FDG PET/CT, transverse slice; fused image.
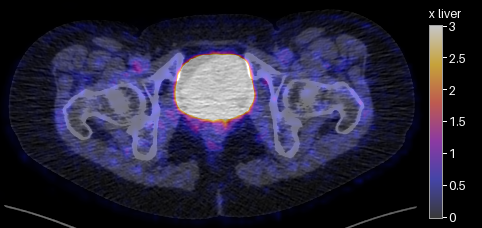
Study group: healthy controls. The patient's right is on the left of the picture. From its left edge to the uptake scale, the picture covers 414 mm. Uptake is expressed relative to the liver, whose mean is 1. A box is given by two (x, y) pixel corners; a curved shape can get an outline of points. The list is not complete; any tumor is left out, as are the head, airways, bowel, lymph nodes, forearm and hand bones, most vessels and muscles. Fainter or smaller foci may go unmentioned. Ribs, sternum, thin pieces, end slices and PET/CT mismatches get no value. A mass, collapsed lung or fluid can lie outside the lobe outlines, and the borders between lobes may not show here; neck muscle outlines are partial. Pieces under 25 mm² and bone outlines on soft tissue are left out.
The slice passes through the pelvis.
[{"structure": "urinary bladder", "location": "(182, 62)-(246, 100)", "uptake": "peak over 3 x liver, where the scale ends"}, {"structure": "left femoral artery", "location": "(284, 49)-(292, 59)"}, {"structure": "right femoral artery", "location": "(130, 55)-(140, 62)"}, {"structure": "left femoral vein", "location": "(276, 51)-(285, 59)"}, {"structure": "right femoral vein", "location": "(139, 57)-(148, 62)"}, {"structure": "left gluteus maximus", "location": "outline (333, 135) (351, 137) (354, 142) (308, 173) (258, 185) (246, 184) (239, 173) (241, 166) (253, 161) (288, 163)", "uptake": "mean uptake 0.2 times the liver's"}, {"structure": "right gluteus maximus", "location": "outline (67, 137) (98, 141) (139, 168) (191, 166) (195, 171) (194, 184) (189, 188) (164, 187) (127, 179) (82, 156) (69, 144)", "uptake": "mean uptake 0.3 times the liver's"}, {"structure": "left iliopsoas", "location": "(300, 51)-(326, 76)", "uptake": "mean uptake 0.3 times the liver's"}, {"structure": "right iliopsoas", "location": "(102, 58)-(126, 77)", "uptake": "mean uptake 0.2 times the liver's"}, {"structure": "left acetabulum, superior pubic ramus and ischium", "location": "outline (246, 52) (285, 75) (278, 89) (277, 105) (299, 115) (302, 124) (297, 131) (299, 147) (291, 157) (276, 151) (269, 84) (263, 77) (252, 78) (250, 67) (244, 60)", "uptake": "mean uptake 0.3 times the liver's"}, {"structure": "right acetabulum, superior pubic ramus and ischium", "location": "outline (178, 52) (183, 55) (183, 62) (176, 79) (161, 83) (157, 92) (154, 156) (138, 159) (133, 154) (132, 137) (127, 129) (133, 121) (152, 113) (152, 101) (141, 80) (151, 77)", "uptake": "mean uptake 0.4 times the liver's"}, {"structure": "left femur", "location": "(283, 77)-(363, 133)", "uptake": "mean uptake 0.2 times the liver's"}, {"structure": "right femur", "location": "(63, 82)-(145, 139)", "uptake": "mean uptake 0.2 times the liver's"}]
Increased uptake in or close to the urinary bladder lies at (175, 54)-(254, 123); peak over 3 x liver, where the scale ends. The bladder's area of uptake on PET is larger than its outline on the CT.